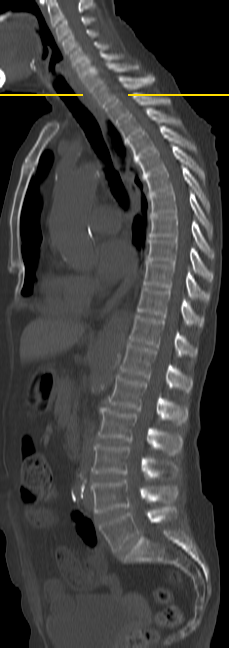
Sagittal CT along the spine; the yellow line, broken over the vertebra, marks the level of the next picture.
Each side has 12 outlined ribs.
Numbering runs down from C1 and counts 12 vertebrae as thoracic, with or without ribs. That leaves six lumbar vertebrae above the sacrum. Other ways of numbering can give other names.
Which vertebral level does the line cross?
The slice is at T1.
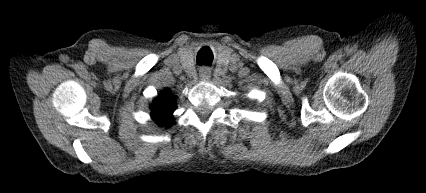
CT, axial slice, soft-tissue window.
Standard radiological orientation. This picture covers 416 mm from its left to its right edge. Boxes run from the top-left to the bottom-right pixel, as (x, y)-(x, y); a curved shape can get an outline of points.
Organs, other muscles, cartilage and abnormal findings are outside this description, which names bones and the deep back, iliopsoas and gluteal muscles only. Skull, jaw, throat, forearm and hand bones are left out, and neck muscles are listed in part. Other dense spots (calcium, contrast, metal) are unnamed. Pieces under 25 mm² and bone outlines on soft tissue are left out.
T1 at (188, 82)-(219, 104). The part of T2 is at outline (217, 109) (230, 115) (236, 126) (234, 128) (214, 117) (203, 135) (193, 123) (178, 125) (178, 119) (188, 110) (205, 124). The left rib 1 is at (248, 90)-(264, 100) and (222, 89)-(230, 94). Left rib 2 at (229, 109)-(265, 120). Right rib 1 at (143, 87)-(156, 97). Right rib 2: (135, 112)-(150, 121) and (175, 107)-(185, 114). Right rib 3 at (142, 136)-(169, 141). The left clavicle is at (256, 56)-(279, 82). Right clavicle: (136, 53)-(158, 74). The left humerus is at (323, 72)-(367, 120). The right humerus is at (53, 81)-(85, 116). Left scapula at (301, 101)-(336, 125) and (326, 133)-(357, 153). The right scapula is at (64, 107)-(108, 130) and (73, 138)-(91, 162). Left paraspinal muscles: (209, 126)-(236, 151). Right paraspinal muscles: (172, 126)-(201, 152).